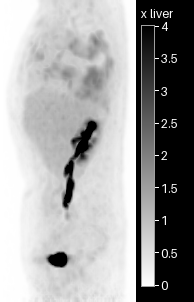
FDG PET of the trunk, maximum intensity projection, seen from the left side, shoulders to thighs, in inverted gray scale.
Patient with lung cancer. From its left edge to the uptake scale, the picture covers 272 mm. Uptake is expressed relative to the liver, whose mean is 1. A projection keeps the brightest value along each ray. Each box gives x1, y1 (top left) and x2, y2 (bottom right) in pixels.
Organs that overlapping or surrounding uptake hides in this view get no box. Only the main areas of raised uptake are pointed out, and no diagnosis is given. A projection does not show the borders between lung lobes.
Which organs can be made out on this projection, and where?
Organs that stand out:
Liver: x1=21 y1=86 x2=102 y2=187; projected value about 1.1 x the liver's mean
Urinary bladder: x1=41 y1=251 x2=73 y2=267; peak above 4 times the liver's mean, the top of the scale
Kidney region: x1=68 y1=114 x2=105 y2=172; peak above 4 times the liver's mean, the top of the scale
Focal uptake at the level of the chest, at x1=86 y1=34 x2=102 y2=60: peak uptake 2.1 times the liver's mean. A focus of increased uptake lies at the level of the chest, at x1=79 y1=66 x2=104 y2=90; peak uptake 2.1 times the liver's mean. A focus of increased uptake lies at the level of the chest, at x1=60 y1=66 x2=74 y2=80; peak uptake 1.9 times the liver's mean. There is a focus of increased uptake at the level of the chest (peak uptake 1.7 times the liver's mean), at x1=67 y1=39 x2=82 y2=55. Focal uptake at the level of the chest, at x1=36 y1=54 x2=43 y2=60: peak uptake 1.5 times the liver's mean. A focus of increased uptake lies at the level of the chest, at x1=104 y1=59 x2=112 y2=77; peak uptake 1.5 times the liver's mean.
Further areas of uptake project over the abdomen or pelvis at x1=64 y1=159 x2=75 y2=204; peak above 4 times the liver's mean, the top of the scale.